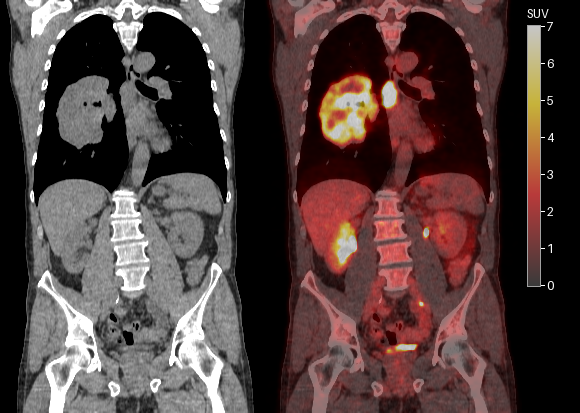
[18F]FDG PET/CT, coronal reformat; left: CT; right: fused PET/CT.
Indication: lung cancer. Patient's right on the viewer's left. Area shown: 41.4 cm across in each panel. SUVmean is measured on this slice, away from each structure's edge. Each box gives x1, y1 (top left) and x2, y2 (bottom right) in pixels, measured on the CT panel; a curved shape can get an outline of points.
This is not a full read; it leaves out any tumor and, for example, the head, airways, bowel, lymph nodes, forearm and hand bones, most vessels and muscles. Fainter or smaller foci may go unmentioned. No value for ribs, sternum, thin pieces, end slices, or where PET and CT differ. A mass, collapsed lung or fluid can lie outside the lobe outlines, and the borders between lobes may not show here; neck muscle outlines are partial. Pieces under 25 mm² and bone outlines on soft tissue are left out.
The plane lies in the middle of the trunk.
Outlined structures:
- Left adrenal gland: x1=147 y1=195 x2=153 y2=203
- Urinary bladder: x1=144 y1=346 x2=146 y2=349
- Left kidney: x1=167 y1=213 x2=202 y2=257; SUVmean 2.0
- Right kidney: x1=61 y1=223 x2=85 y2=273
- Liver: x1=38 y1=179 x2=104 y2=254; SUVmean 2.0
- Left lower lobe: x1=143 y1=102 x2=226 y2=199; SUVmean 0.5
- Right lower lobe: x1=34 y1=88 x2=127 y2=201 and x1=109 y1=72 x2=124 y2=90; SUVmean 0.5
- Left upper lobe: x1=136 y1=12 x2=212 y2=111; SUVmean 0.3
- Right upper lobe: x1=47 y1=14 x2=123 y2=90; SUVmean 0.4
- Spleen: x1=161 y1=172 x2=220 y2=213; SUVmean 1.3
- Stomach: x1=152 y1=186 x2=165 y2=194
- Myocardium: x1=155 y1=139 x2=169 y2=150
- Left atrium: x1=126 y1=109 x2=148 y2=133; SUVmean 1.5
- Aorta: x1=131 y1=141 x2=148 y2=185 and x1=135 y1=53 x2=154 y2=71; SUVmean 1.2
- Left iliac vein: outline 145,276 152,281 155,292 164,302 167,309 166,314 161,312 156,299 145,289 143,282; SUVmean 1.9
- Right iliac vein: outline 114,276 121,279 121,282 116,288 107,314 103,319 100,319 100,309 108,292 110,281; SUVmean 1.7
- Pulmonary artery: x1=150 y1=79 x2=171 y2=97; SUVmean 1.6
- Left deep back muscles: x1=137 y1=0 x2=141 y2=1
- Right deep back muscles: x1=106 y1=0 x2=118 y2=4
- Left gluteus medius: x1=213 y1=278 x2=236 y2=345; SUVmean 0.6
- Right gluteus medius: x1=28 y1=290 x2=52 y2=359; SUVmean 0.6
- Left gluteus minimus: x1=202 y1=299 x2=221 y2=349; SUVmean 0.7
- Right gluteus minimus: x1=46 y1=302 x2=67 y2=354; SUVmean 0.7
- Left iliopsoas: outline 144,209 149,214 174,258 179,272 181,292 185,293 197,288 206,274 209,274 209,282 204,292 194,305 179,317 171,314 151,277 151,260 147,250 148,237 142,226 145,215; SUVmean 0.6
- Right iliopsoas: outline 101,218 107,225 108,242 113,253 113,261 107,292 99,304 95,317 89,319 57,291 53,284 53,278 58,279 62,285 75,292 82,291 82,272 93,247; SUVmean 0.6
- Left ilium and acetabulum: outline 212,264 218,265 220,275 202,309 200,322 202,340 201,342 188,342 181,347 177,347 174,351 174,356 179,360 181,366 175,363 169,365 177,323 206,291 210,284; SUVmean 1.3
- Left inferior pubic (ischiopubic) ramus: x1=150 y1=378 x2=159 y2=391; SUVmean 1.1
- Right ilium and acetabulum: outline 45,271 48,272 55,291 91,322 92,336 100,364 99,370 95,368 88,372 87,367 91,357 85,350 78,347 67,347 65,341 68,333 68,322 64,309 49,292 38,285 38,281; SUVmean 1.2
- Right inferior pubic (ischiopubic) ramus: x1=108 y1=381 x2=119 y2=396; SUVmean 0.9
- Left femur: x1=178 y1=339 x2=223 y2=412; SUVmean 0.5
- Right femur: x1=45 y1=346 x2=89 y2=412; SUVmean 0.5
- Left humerus: x1=204 y1=0 x2=221 y2=4
- Right humerus: x1=25 y1=0 x2=42 y2=10
- Left scapula: x1=199 y1=0 x2=218 y2=13 and x1=181 y1=0 x2=187 y2=1; SUVmean 1.2
- Right scapula: x1=31 y1=0 x2=70 y2=36; SUVmean 1.2
- Vertebrae (parts of 9 levels): x1=115 y1=0 x2=139 y2=10 and x1=132 y1=5 x2=147 y2=18 and x1=104 y1=7 x2=122 y2=18 and x1=117 y1=23 x2=125 y2=25 and x1=130 y1=23 x2=138 y2=25 and x1=119 y1=28 x2=136 y2=41 and x1=125 y1=42 x2=133 y2=48 and x1=116 y1=190 x2=130 y2=194 and x1=111 y1=197 x2=138 y2=217 and x1=111 y1=220 x2=142 y2=240 and x1=114 y1=243 x2=147 y2=264 and x1=116 y1=267 x2=147 y2=289; SUVmean 2.2
- Right ribs: outline 98,7 104,9 105,13 93,13 88,17 82,18 78,22 74,22 77,16 82,12 94,11 and x1=113 y1=23 x2=116 y2=31 and x1=57 y1=30 x2=64 y2=38 and x1=48 y1=46 x2=53 y2=53 and x1=45 y1=62 x2=49 y2=69 and x1=42 y1=81 x2=46 y2=90 and x1=39 y1=100 x2=43 y2=110 and x1=37 y1=125 x2=41 y2=136 and x1=32 y1=153 x2=36 y2=164 and x1=30 y1=192 x2=33 y2=201
- Left ribs: outline 152,5 155,7 160,7 161,9 172,9 173,11 177,12 180,18 173,17 164,11 148,11 148,7 151,7 and x1=139 y1=23 x2=141 y2=29 and x1=192 y1=28 x2=199 y2=36 and x1=202 y1=44 x2=208 y2=52 and x1=208 y1=62 x2=213 y2=69 and x1=211 y1=81 x2=215 y2=90 and x1=213 y1=104 x2=218 y2=115 and x1=220 y1=130 x2=225 y2=141 and x1=224 y1=156 x2=228 y2=169 and x1=227 y1=192 x2=229 y2=201
Increased uptake in or close to the urinary bladder lies at x1=132 y1=344 x2=152 y2=350; peak above SUV 7, the top of the scale. On PET there is increased uptake at x1=160 y1=227 x2=165 y2=236, in or next to the left kidney (peak above SUV 7, the top of the scale). On PET there is increased uptake at x1=70 y1=223 x2=93 y2=264, in or next to the right kidney (peak above SUV 7, the top of the scale).
An area of increased uptake lies in the right lung field, in or next to the right lower lobe, covering x1=56 y1=74 x2=134 y2=145; peak above SUV 7, the top of the scale.
There is increased uptake at x1=124 y1=350 x2=127 y2=352 (peak SUV 5.1 in this picture).